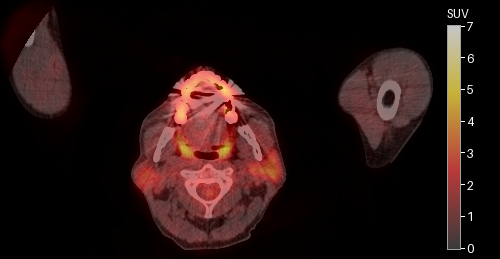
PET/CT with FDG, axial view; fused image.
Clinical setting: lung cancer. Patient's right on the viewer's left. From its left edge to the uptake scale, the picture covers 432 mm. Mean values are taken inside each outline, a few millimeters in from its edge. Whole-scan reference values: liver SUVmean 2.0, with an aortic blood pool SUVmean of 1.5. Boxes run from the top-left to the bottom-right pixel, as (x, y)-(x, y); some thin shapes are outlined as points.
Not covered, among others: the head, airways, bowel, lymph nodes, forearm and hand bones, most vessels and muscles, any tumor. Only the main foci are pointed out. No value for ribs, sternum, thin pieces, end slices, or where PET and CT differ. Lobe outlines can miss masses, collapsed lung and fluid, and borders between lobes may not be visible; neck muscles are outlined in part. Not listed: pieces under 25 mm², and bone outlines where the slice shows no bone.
Level of the upper cervical spine.
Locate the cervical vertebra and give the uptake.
Outline (206, 165) (220, 171) (224, 168) (232, 170) (229, 174) (231, 184) (214, 203) (211, 216) (204, 216) (204, 203) (187, 190) (186, 179) (181, 175) (183, 170) (197, 171); SUVmean 2.0.
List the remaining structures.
Left humerus: (377, 79)-(400, 119); SUVmean 0.4
There is a focus of increased uptake at the level of the upper neck, left of the midline, in front of the spine (peak SUV 4.9 in this picture), at (217, 136)-(232, 159). Focal uptake at the level of the upper neck, right of the midline, in front of the spine, at (175, 132)-(195, 159): peak SUV 4.7 in this picture. An area of increased uptake lies at the level of the upper neck, over 4 cm in front of the spine, near the midline, covering (175, 73)-(233, 122); peak SUV 4.5 in this picture. There is a focus of increased uptake at the level of the upper neck, far left of the midline (peak SUV 3.8 in this picture), at (250, 154)-(278, 179). Focal uptake at the level of the upper neck, over 4 cm in front of the spine, at (222, 106)-(236, 117): peak SUV 3.7 in this picture. There is a focus of increased uptake at the level of the upper neck, far right of the midline (peak SUV 2.9 in this picture), at (140, 171)-(150, 183).